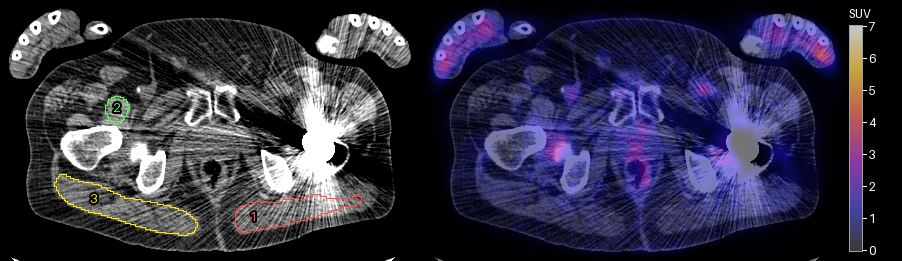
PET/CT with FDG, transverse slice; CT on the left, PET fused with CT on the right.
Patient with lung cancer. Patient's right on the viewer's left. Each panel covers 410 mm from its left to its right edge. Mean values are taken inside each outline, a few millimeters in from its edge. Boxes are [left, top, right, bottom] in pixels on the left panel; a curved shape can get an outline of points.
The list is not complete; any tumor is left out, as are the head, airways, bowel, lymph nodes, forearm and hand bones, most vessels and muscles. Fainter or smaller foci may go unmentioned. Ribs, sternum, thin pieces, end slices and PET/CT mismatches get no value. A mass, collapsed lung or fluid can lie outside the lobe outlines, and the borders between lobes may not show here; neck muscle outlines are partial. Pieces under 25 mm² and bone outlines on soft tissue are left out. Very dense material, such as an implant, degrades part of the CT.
Pelvis.
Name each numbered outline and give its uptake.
1: left gluteus maximus, SUVmean 0.8
2: right iliopsoas, SUVmean 0.9
3: right gluteus maximus, SUVmean 0.7
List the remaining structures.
Right femoral artery: [138, 87, 144, 92]
Left hip bone: [261, 150, 294, 192]; SUVmean 1.1
Left pubic body: [215, 85, 238, 121]; SUVmean 1.4
Right ischium: [136, 150, 166, 193]; SUVmean 1.1
Right pubic body: [185, 90, 210, 126]; SUVmean 1.1
Left femur: [300, 125, 338, 176]; SUVmean 0.3
Right femur: [61, 124, 122, 169]; SUVmean 0.7